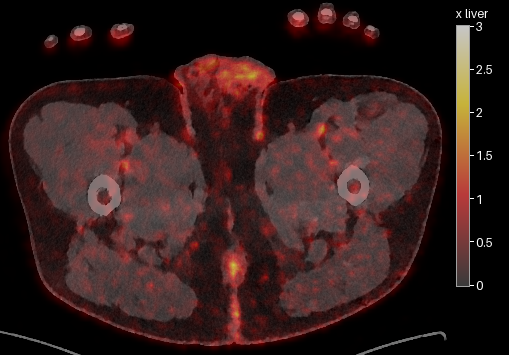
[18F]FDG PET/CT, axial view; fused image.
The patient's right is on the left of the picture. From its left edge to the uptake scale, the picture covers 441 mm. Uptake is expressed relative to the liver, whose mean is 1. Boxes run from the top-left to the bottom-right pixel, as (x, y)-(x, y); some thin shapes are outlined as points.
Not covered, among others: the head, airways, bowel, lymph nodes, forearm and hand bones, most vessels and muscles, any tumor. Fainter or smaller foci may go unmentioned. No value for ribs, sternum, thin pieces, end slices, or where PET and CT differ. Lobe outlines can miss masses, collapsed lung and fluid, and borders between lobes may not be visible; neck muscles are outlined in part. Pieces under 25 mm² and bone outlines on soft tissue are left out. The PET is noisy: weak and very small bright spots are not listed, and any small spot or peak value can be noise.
Level of the upper thighs, below the pelvic bones.
Left gluteus maximus, (286, 222)-(385, 311), mean uptake 0.2 times the liver's. Right gluteus maximus, (70, 238)-(193, 317), mean uptake 0.2 times the liver's. Left femur, (338, 163)-(369, 203), mean uptake 0.3 times the liver's. Right femur, (87, 172)-(120, 214), mean uptake 0.3 times the liver's.